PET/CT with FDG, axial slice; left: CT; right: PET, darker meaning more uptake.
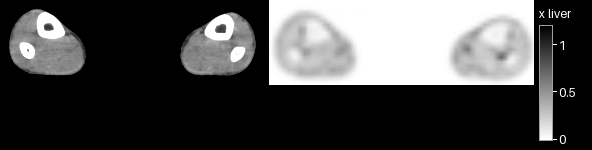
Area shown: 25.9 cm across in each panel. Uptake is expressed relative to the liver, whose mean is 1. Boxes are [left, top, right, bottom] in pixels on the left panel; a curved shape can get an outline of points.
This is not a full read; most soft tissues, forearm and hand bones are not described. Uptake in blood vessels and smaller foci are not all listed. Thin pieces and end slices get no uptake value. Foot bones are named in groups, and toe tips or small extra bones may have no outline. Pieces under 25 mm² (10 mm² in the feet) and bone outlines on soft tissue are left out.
Lower legs.
On this slice:
Left fibula: [231, 47, 244, 61]
Right fibula: [20, 42, 34, 58]
Left tibia: [205, 14, 233, 40]; about 0.2 x liver
Right tibia: [37, 12, 64, 39]; about 0.1 x liver